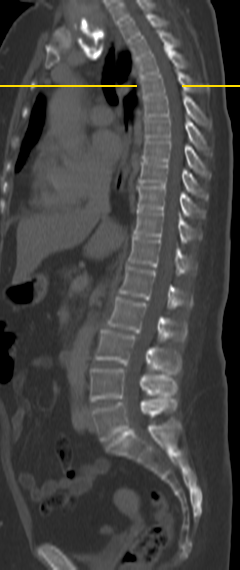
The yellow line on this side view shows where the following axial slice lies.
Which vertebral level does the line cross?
Level: T5.
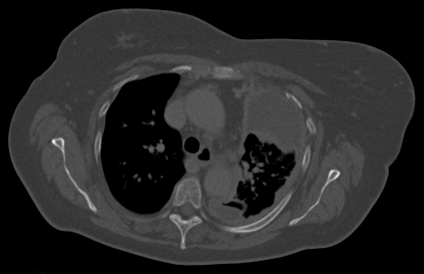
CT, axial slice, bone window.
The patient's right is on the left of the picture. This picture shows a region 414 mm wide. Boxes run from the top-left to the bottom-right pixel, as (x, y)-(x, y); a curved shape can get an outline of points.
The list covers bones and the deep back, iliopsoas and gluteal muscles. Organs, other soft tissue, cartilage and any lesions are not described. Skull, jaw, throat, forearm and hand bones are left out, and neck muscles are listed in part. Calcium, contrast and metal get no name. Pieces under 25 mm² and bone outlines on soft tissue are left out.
[{"structure": "T5 vertebra", "location": "(173, 178)-(200, 208) and outline (170, 215) (177, 215) (181, 220) (189, 220) (193, 217) (200, 218) (200, 222) (190, 226) (185, 232) (183, 248) (181, 248) (180, 229) (169, 219)"}, {"structure": "left 3rd rib", "location": "(286, 93)-(301, 108)"}, {"structure": "left 4th rib", "location": "(306, 118)-(314, 134)"}, {"structure": "left 5th rib", "location": "(302, 147)-(308, 171)"}, {"structure": "left 6th rib", "location": "outline (289, 193) (290, 197) (281, 211) (261, 228) (234, 232) (220, 227) (240, 227) (256, 222) (268, 215)"}, {"structure": "right 2nd rib", "location": "(169, 67)-(179, 71)"}, {"structure": "right 3rd rib", "location": "(114, 76)-(137, 89)"}, {"structure": "right 4th rib", "location": "(98, 101)-(108, 117)"}, {"structure": "right 5th rib", "location": "(95, 132)-(100, 161)"}, {"structure": "sternum", "location": "(208, 67)-(236, 78)"}, {"structure": "left scapula", "location": "outline (331, 169) (336, 169) (339, 175) (325, 187) (317, 204) (298, 221) (290, 224) (293, 219) (301, 216) (317, 200)"}, {"structure": "right scapula", "location": "outline (57, 137) (64, 140) (65, 164) (71, 176) (88, 195) (96, 211) (90, 208) (65, 171) (62, 153) (52, 143) (52, 139)"}, {"structure": "left deep back muscles", "location": "(189, 226)-(222, 243)"}, {"structure": "right deep back muscles", "location": "(149, 221)-(177, 240)"}]